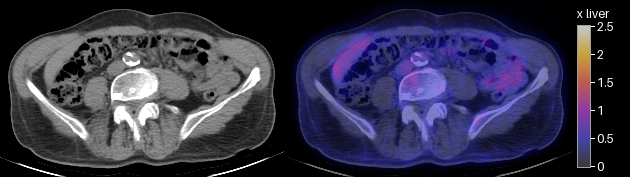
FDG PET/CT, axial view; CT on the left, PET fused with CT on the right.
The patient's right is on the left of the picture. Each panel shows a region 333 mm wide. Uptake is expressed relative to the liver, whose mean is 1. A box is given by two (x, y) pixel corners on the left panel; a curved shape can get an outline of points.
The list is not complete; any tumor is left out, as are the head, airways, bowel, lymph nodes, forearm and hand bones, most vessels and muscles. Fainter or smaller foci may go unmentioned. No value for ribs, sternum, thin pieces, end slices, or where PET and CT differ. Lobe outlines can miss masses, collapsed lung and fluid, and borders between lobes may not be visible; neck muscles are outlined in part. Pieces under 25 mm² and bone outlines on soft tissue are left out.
Lower abdomen, at the iliac crests.
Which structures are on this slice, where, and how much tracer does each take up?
On this slice:
Liver: outline (73, 40) (80, 40) (80, 43) (58, 65) (49, 80) (46, 80) (44, 72) (47, 61)
Left common iliac artery: (134, 57)-(139, 64)
Inferior vena cava: (108, 61)-(123, 73)
Left deep back muscles: (144, 117)-(177, 156); mean uptake 0.3 times the liver's
Right deep back muscles: (89, 120)-(132, 157); mean uptake 0.2 times the liver's
Left gluteus medius: outline (246, 93) (249, 98) (245, 105) (221, 128) (207, 134) (194, 134) (201, 123); mean uptake 0.3 times the liver's
Right gluteus medius: outline (40, 105) (63, 121) (71, 129) (73, 135) (67, 136) (59, 131) (44, 116) (40, 110)
Left psoas: (159, 71)-(186, 98); mean uptake 0.3 times the liver's
Right psoas: (83, 77)-(106, 108); mean uptake 0.2 times the liver's
Left ilium: outline (255, 68) (258, 68) (259, 78) (251, 87) (205, 117) (184, 138) (181, 137) (181, 129) (190, 115) (208, 110) (234, 94); mean uptake 0.6 times the liver's
Right ilium: outline (28, 81) (55, 108) (79, 122) (87, 134) (86, 137) (82, 138) (50, 110) (30, 90)
Vertebrae (parts of two levels): (111, 69)-(156, 100) and (145, 103)-(158, 117) and (168, 106)-(177, 112) and (139, 107)-(151, 124) and (114, 107)-(122, 121) and (119, 110)-(139, 139); mean uptake 0.7 times the liver's